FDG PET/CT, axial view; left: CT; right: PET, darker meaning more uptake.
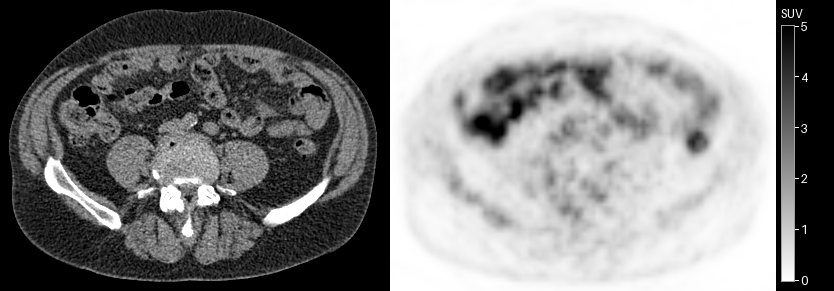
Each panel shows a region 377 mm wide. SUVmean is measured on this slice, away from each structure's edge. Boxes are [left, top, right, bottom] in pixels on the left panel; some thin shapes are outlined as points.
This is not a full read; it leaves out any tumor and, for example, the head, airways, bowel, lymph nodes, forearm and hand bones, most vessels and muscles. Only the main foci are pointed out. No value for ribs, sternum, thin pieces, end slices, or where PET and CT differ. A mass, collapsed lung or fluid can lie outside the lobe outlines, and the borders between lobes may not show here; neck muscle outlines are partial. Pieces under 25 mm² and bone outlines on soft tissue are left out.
Lower abdomen, at the iliac crests.
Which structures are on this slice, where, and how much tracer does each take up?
| Structure | Location | Uptake |
|---|---|---|
| left common iliac artery | [203, 123, 218, 134] | - |
| right common iliac artery | [183, 113, 196, 126] | - |
| right common iliac vein | [161, 122, 177, 131] | - |
| left paraspinal muscles | [196, 212, 257, 260] | mean SUV 0.8 |
| right paraspinal muscles | [126, 212, 180, 259] | mean SUV 0.8 |
| right gluteus medius | [61, 199, 95, 225] | - |
| left psoas muscle | [223, 141, 266, 188] | mean SUV 0.8 |
| right psoas muscle | [109, 136, 149, 186] | mean SUV 0.9 |
| right iliacus muscle | [92, 193, 111, 203] | - |
| left iliac bone | outline 324,176 329,178 322,194 299,214 275,225 264,222 267,213 302,198 | mean SUV 1.0 |
| right iliac bone | outline 49,156 58,158 79,190 117,213 122,224 120,228 110,228 77,200 55,191 47,183 44,167 | mean SUV 1.5 |
| vertebrae (parts of two levels) | [153, 170, 158, 177] and [175, 178, 198, 183] and [159, 186, 180, 209] and [198, 186, 218, 202] and [218, 186, 234, 194] and [138, 187, 154, 197] and [198, 195, 211, 205] and [167, 196, 182, 211] and [183, 224, 191, 235] | - |
There is also increased uptake at [81, 98, 134, 140], [194, 70, 207, 90] and [108, 72, 124, 90] (brightest of these: peak above the display maximum of SUV 5), outside the named organs.